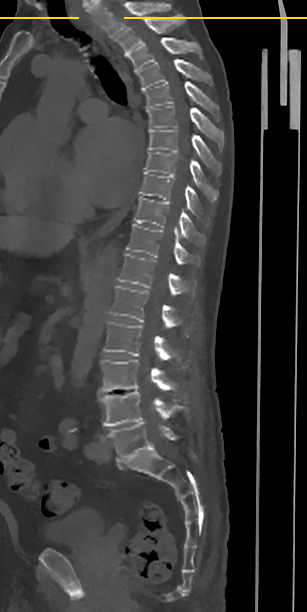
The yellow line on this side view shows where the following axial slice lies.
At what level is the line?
The line crosses the T1 vertebral body.
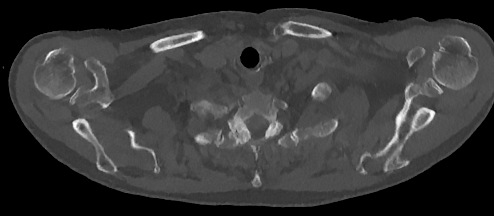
Axial CT, bone window.
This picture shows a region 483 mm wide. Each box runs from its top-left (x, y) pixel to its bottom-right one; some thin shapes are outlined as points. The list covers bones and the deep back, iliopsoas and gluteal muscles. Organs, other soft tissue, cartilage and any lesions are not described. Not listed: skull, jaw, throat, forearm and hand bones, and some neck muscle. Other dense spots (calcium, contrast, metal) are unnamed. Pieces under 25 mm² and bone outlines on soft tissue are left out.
[{"structure": "part of C7", "location": "(242, 91) to (270, 101)"}, {"structure": "T1 vertebra", "location": "(228, 101) to (282, 138) and (242, 131) to (250, 141)"}, {"structure": "part of T2", "location": "(217, 127) to (247, 147) and (277, 134) to (296, 147) and (251, 170) to (261, 186) and (251, 145) to (258, 160)"}, {"structure": "left 1st rib", "location": "(311, 82) to (330, 98)"}, {"structure": "left 2nd rib", "location": "(290, 119) to (338, 138)"}, {"structure": "right 1st rib", "location": "(191, 101) to (226, 113)"}, {"structure": "right 2nd rib", "location": "(194, 129) to (223, 144)"}, {"structure": "left clavicle", "location": "(274, 21) to (329, 39)"}, {"structure": "right clavicle", "location": "(154, 29) to (214, 51)"}, {"structure": "left humerus", "location": "(430, 35) to (478, 89)"}, {"structure": "right humerus", "location": "(32, 47) to (76, 100)"}, {"structure": "left scapula", "location": "outline (427, 78) (434, 78) (442, 86) (443, 94) (425, 101) (435, 115) (428, 125) (412, 132) (403, 144) (399, 160) (405, 161) (405, 165) (389, 171) (376, 171) (375, 164) (367, 162) (365, 168) (372, 172) (361, 172) (364, 155) (382, 152) (398, 131) (398, 116) (406, 106) (409, 84) and (409, 47) to (425, 62)"}, {"structure": "right scapula", "location": "(68, 57) to (110, 112) and outline (86, 113) (90, 113) (94, 132) (119, 167) (119, 172) (98, 168) (97, 149) (72, 126) (72, 121) and (123, 133) to (156, 166)"}, {"structure": "left deep back muscles", "location": "(262, 144) to (293, 178)"}, {"structure": "right deep back muscles", "location": "(214, 147) to (250, 180)"}]